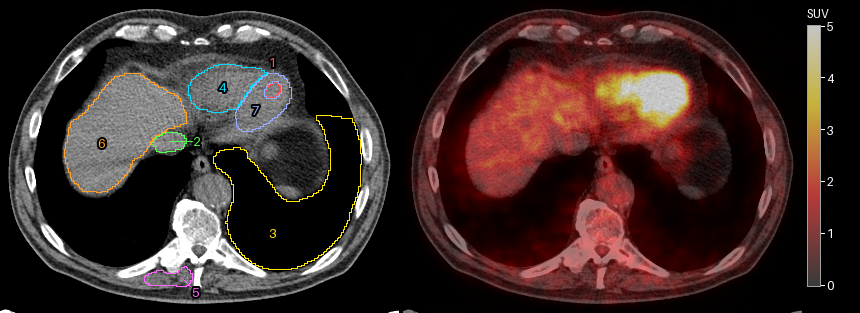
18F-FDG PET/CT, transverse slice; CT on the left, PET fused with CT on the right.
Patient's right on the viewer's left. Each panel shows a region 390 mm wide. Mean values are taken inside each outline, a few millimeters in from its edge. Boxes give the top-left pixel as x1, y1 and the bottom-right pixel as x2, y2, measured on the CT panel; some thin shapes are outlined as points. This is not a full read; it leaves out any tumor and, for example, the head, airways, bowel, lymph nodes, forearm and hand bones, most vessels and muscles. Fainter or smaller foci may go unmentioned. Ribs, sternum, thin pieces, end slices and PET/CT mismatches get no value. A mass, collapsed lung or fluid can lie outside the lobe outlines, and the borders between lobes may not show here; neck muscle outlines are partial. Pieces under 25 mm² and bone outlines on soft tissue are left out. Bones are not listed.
Level of the lung bases and upper abdomen.
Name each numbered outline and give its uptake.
1: left ventricle
2: inferior vena cava, SUVmean about 1.0
3: left lower lobe, SUVmean about 0.3
4: right ventricle, SUVmean about 4.0
5: right deep back muscles, SUVmean about 0.8
6: liver, SUVmean about 1.8
7: myocardium, over SUV 5, where the scale ends
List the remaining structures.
Right lower lobe: outline 98,50 104,52 100,71 64,124 60,161 70,188 84,198 109,198 124,186 141,162 164,156 172,158 179,153 190,155 186,181 170,204 163,240 149,255 129,265 104,265 79,254 45,217 36,181 34,162 39,130 48,105 61,82 87,56; SUVmean about 0.4
Right middle lobe: x1=88 y1=39 x2=123 y2=55
Left upper lobe: x1=298 y1=55 x2=351 y2=117; SUVmean about 0.4
Spleen: x1=287 y1=189 x2=295 y2=194
Stomach: x1=264 y1=144 x2=277 y2=157
Aorta: x1=195 y1=173 x2=232 y2=206; SUVmean about 1.3
Left deep back muscles: x1=202 y1=267 x2=257 y2=289; SUVmean about 1.0